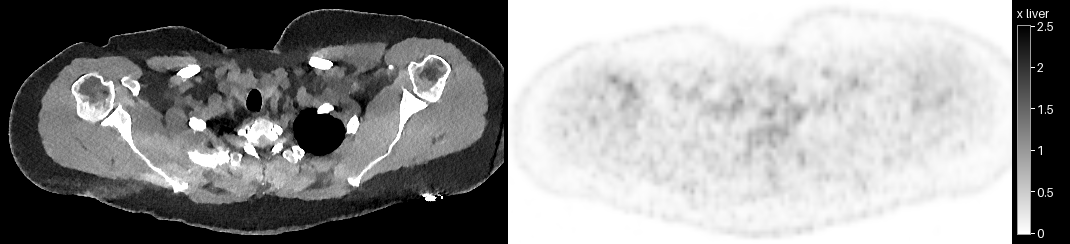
FDG PET/CT, axial slice; left: CT; right: PET, darker meaning more uptake.
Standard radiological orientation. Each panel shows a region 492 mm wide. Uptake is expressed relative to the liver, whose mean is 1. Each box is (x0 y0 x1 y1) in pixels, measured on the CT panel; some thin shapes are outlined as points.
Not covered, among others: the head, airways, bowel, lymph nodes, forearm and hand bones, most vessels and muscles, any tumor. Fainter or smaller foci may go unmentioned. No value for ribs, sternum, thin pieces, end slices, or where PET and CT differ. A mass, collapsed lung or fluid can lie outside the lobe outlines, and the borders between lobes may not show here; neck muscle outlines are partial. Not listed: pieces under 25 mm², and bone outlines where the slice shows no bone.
Level of the thoracic inlet.
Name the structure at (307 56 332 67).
Left clavicle.
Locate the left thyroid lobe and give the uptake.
At (254 77 276 98); mean uptake 0.6 times the liver's.
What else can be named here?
Left deep back muscles: (269 158 297 188); mean uptake 0.2 times the liver's
Right ribs: (189 117 205 130) and (239 126 246 135) and (187 151 231 167)
Right scapula: outline 116,105 121,105 131,117 132,141 137,150 171,180 184,185 183,190 176,191 148,167 114,127 101,124 and (122 77 138 93); mean uptake 0.5 times the liver's
Right thyroid lobe: (233 74 253 101)
Left ribs: (318 103 332 113) and (347 115 359 133) and (274 126 281 132) and (289 146 304 158)
Left upper lobe: (293 108 346 156); mean uptake 0.2 times the liver's
Right clavicle: (178 63 201 76)
Left humerus: (410 54 450 101); mean uptake 0.4 times the liver's
Right upper lobe: (214 125 233 138) and (202 137 215 148)
Left scapula: outline 405,90 412,91 427,105 407,120 389,155 376,162 358,185 353,184 351,179 358,177 363,169 390,150 399,133 400,103; mean uptake 0.5 times the liver's
Right deep back muscles: (232 157 259 187); mean uptake 0.2 times the liver's
Vertebrae (parts of two levels): (247 122 276 141) and (245 145 253 150) and (273 145 281 151) and (245 149 255 155) and (282 151 296 162) and (231 152 243 165); mean uptake 0.7 times the liver's
Right humerus: (72 73 114 122); mean uptake 0.4 times the liver's